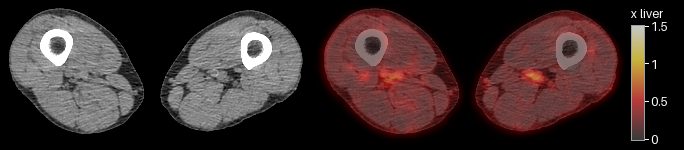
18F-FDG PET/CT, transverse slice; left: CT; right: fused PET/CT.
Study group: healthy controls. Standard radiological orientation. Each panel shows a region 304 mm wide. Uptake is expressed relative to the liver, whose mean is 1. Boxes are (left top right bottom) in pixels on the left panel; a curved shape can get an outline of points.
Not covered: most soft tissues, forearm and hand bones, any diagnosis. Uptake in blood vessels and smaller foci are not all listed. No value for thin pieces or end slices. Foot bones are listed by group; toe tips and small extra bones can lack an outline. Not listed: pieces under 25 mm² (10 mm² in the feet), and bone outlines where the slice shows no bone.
The slice passes through the thighs.
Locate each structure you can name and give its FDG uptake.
Left femur, (240 32 271 69), mean uptake 0.1 times the liver's. Right femur (40 28 72 65): mean uptake 0.1 times the liver's.